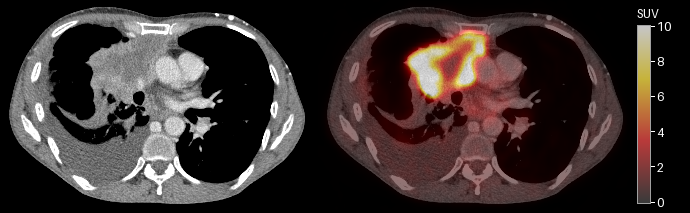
PET/CT with FDG, axial slice; CT on the left, PET fused with CT on the right.
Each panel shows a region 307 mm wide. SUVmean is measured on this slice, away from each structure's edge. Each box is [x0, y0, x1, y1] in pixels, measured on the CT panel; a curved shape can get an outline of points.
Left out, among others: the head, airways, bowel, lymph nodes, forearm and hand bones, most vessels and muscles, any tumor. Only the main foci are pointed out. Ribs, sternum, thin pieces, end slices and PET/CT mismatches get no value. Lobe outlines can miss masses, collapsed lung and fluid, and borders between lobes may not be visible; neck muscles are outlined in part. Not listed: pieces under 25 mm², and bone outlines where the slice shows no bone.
Chest.
The left lower lobe is at [177, 127, 244, 183], SUVmean 0.5. The right lower lobe is at [49, 104, 147, 180], SUVmean 1.0. The right middle lobe is at [77, 77, 122, 126], SUVmean 1.2. Left upper lobe [179, 27, 272, 169]: SUVmean 0.3. Right upper lobe, [49, 25, 119, 109], SUVmean 0.5. Left atrium at [165, 96, 171, 103]. Aorta, [158, 56, 181, 83] and [165, 116, 185, 135], SUVmean 1.4. Pulmonary artery [179, 53, 204, 79] and [200, 122, 208, 132]: SUVmean 1.0. Left deep back muscles, [165, 177, 201, 198], SUVmean 0.7. Right deep back muscles, [117, 179, 155, 196], SUVmean 0.6. Left scapula: [272, 116, 292, 148]. Right scapula at [22, 116, 39, 140]. The sternum is at [138, 23, 170, 34]. Vertebrae (parts of three levels) at [145, 165, 153, 172] and [165, 165, 173, 172] and [145, 173, 173, 184] and [157, 187, 161, 193]. Right ribs at [52, 20, 76, 36] and [31, 62, 39, 81] and [35, 104, 42, 119] and [48, 137, 61, 163] and [123, 159, 143, 180] and [74, 176, 93, 189]. Left ribs: [228, 25, 255, 38] and [269, 65, 278, 83] and [271, 102, 276, 116] and [262, 130, 268, 149] and [174, 158, 198, 183] and [231, 165, 253, 189].